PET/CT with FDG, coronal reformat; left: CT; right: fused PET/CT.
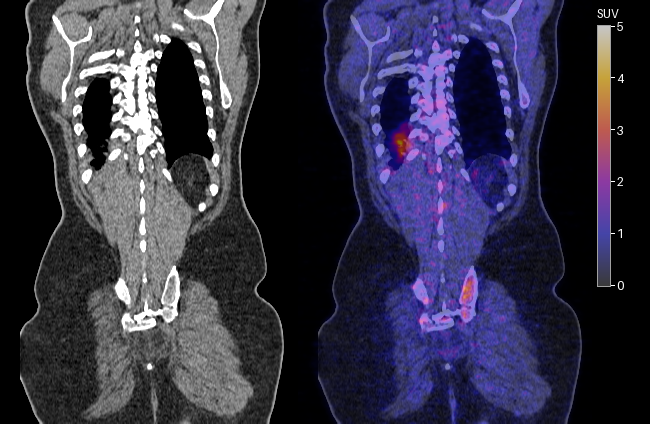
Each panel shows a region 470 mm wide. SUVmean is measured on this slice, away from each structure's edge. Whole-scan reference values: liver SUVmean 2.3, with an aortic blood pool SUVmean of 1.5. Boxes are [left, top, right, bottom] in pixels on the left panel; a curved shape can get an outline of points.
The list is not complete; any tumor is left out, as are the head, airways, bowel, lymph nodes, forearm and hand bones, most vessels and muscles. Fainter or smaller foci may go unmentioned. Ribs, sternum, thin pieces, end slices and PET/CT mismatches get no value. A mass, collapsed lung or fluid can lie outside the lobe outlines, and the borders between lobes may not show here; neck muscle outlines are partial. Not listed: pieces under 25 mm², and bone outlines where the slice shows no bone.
The plane lies in the back part of the trunk.
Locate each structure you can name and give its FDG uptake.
| Structure | Location | Uptake |
|---|---|---|
| left lower lobe | [156, 41, 211, 166] | SUVmean 0.3, well below the liver |
| right lower lobe | [82, 81, 109, 143] and [93, 163, 97, 166] | SUVmean 0.5, well below the liver |
| left deep back muscles | [145, 158, 186, 309] and [140, 4, 157, 50] | SUVmean 0.9 |
| right deep back muscles | [100, 143, 142, 314] and [113, 13, 133, 61] | SUVmean 1.0 |
| left gluteus maximus | [172, 281, 244, 412] | SUVmean 0.8 |
| right gluteus maximus | [88, 287, 133, 412] | SUVmean 0.8 |
| left ilium | [160, 266, 178, 307] | SUVmean 2.4 |
| right ilium | [115, 280, 130, 303] | SUVmean 1.3 |
| sacrum and coccyx | [122, 302, 173, 331] and [146, 364, 151, 369] | SUVmean 1.5 |
| left scapula | outline 217,0 223,1 213,19 213,25 217,38 217,65 220,71 222,82 225,84 230,96 230,102 226,108 224,108 221,102 220,75 215,59 217,52 217,41 215,34 213,33 213,30 209,23 204,22 200,18 198,20 197,18 193,18 192,16 186,16 185,14 192,13 193,15 205,15 209,12 213,4 | SUVmean 1.1 |
| right scapula | outline 53,15 61,24 64,35 71,41 83,39 90,28 88,40 77,42 73,47 69,78 64,86 64,100 62,100 62,84 68,76 71,56 68,43 60,35 53,20 | - |
| vertebrae (parts of 14 levels) | [134, 17, 139, 22] and [135, 30, 138, 35] and [153, 36, 158, 40] and [134, 41, 140, 52] and [131, 49, 154, 67] and [117, 51, 122, 57] and [115, 64, 149, 82] and [137, 79, 146, 91] and [118, 83, 133, 98] and [138, 94, 147, 112] and [119, 98, 135, 113] and [120, 114, 150, 132] and [147, 131, 156, 142] and [121, 133, 128, 142] and [137, 137, 146, 155] and [150, 150, 156, 157] and [139, 159, 142, 172] and [140, 180, 142, 192] and [140, 197, 144, 213] and [140, 218, 144, 234] and [140, 242, 144, 250] | SUVmean 1.4 |
| right ribs | [90, 51, 113, 61] and [80, 64, 116, 78] and [110, 77, 119, 87] and [75, 86, 86, 97] and [112, 92, 120, 102] and [73, 105, 81, 115] and [112, 111, 122, 121] and [75, 124, 83, 134] and [110, 128, 122, 138] and [79, 144, 85, 157] and [108, 148, 119, 160] and [82, 169, 91, 183] | - |
| left ribs | [173, 24, 181, 29] and [160, 36, 170, 42] and [188, 41, 199, 52] and [154, 51, 161, 57] and [194, 60, 203, 68] and [150, 64, 156, 70] and [199, 75, 207, 83] and [148, 77, 153, 87] and [202, 90, 210, 100] and [148, 92, 154, 102] and [206, 107, 211, 117] and [150, 109, 156, 117] and [154, 128, 160, 134] and [207, 129, 214, 140] and [157, 143, 163, 153] and [212, 154, 217, 166] and [163, 169, 170, 181] and [209, 184, 216, 194] and [198, 203, 203, 209] | - |
Focal uptake in the chest, right of the midline, next to the right lower lobe, at [98, 139, 103, 143]: peak SUV 4.2 in this picture.